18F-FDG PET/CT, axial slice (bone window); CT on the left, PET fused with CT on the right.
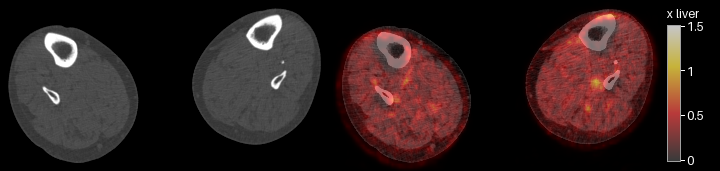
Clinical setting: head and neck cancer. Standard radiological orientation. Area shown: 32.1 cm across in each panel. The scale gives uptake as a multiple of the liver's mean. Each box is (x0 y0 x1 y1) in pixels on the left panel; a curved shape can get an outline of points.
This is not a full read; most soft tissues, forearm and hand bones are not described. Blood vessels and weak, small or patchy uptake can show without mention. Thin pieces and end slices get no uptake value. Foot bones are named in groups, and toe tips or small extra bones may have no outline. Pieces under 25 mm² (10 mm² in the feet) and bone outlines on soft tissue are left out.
The slice passes through the lower legs.
[{"structure": "left fibula", "location": "(270 70 286 89)"}, {"structure": "right fibula", "location": "(42 86 59 104)"}, {"structure": "left tibia", "location": "(246 14 282 51)", "uptake": "about 0.1 x liver"}, {"structure": "right tibia", "location": "(43 32 78 68)", "uptake": "about 0.1 x liver"}]